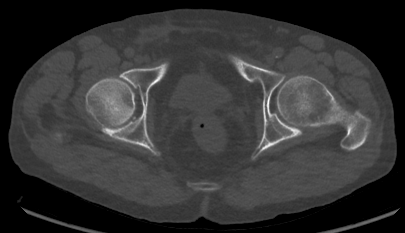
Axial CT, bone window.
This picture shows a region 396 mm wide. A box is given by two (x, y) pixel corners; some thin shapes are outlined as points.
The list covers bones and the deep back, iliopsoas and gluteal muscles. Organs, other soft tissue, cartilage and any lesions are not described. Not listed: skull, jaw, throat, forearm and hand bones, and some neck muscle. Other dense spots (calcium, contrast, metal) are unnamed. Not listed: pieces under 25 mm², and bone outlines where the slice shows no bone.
Pelvis.
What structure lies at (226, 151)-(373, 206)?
Left gluteus maximus.
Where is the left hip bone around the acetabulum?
Outline (229, 55) (284, 76) (271, 93) (269, 105) (273, 112) (297, 125) (301, 131) (299, 135) (253, 157) (263, 135) (263, 95) (257, 84) (238, 72).
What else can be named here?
Left iliopsoas: (283, 47)-(317, 72)
Right gluteus medius: (23, 80)-(57, 136)
Coccyx or lowest sacrum: (190, 183)-(218, 190)
Right gluteus minimus: (53, 86)-(68, 121)
Left femur: (276, 75)-(370, 150)
Right gluteus maximus: (36, 140)-(182, 205)
Right hip bone around the acetabulum: outline (163, 63) (168, 64) (163, 76) (148, 90) (145, 116) (146, 133) (156, 153) (104, 133) (105, 126) (122, 122) (132, 108) (131, 93) (119, 81) (119, 75) (131, 69) (153, 68)
Right femur: (85, 77)-(135, 127)
Right iliopsoas: (86, 45)-(120, 69)